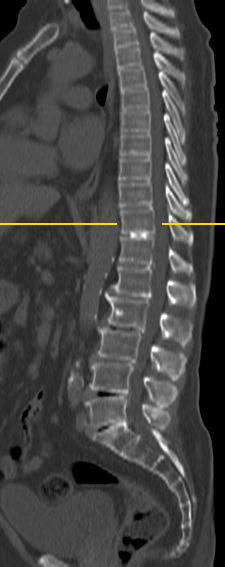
Sagittal CT along the spine; the yellow line, broken over the vertebra, marks the level of the next picture.
The line crosses the T11 vertebral body.
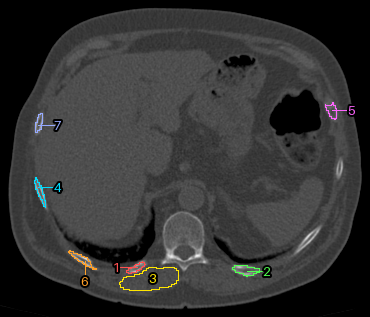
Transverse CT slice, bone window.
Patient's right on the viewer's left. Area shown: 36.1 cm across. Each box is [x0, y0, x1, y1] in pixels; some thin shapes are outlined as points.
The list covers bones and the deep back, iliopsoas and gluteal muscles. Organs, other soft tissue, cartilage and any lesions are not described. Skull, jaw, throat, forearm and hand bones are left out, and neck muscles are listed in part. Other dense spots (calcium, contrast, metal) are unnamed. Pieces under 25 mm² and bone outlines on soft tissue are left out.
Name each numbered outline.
1: right 11th rib
2: left 11th rib
3: right deep back muscles
4: right 9th rib
5: left 8th rib
6: right 10th rib
7: right 8th rib
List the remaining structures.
T11 vertebra: [162, 211, 207, 270]
Left 9th rib: [337, 157, 342, 176]
Left 10th rib: [294, 225, 321, 253]
Left deep back muscles: [189, 265, 247, 292]